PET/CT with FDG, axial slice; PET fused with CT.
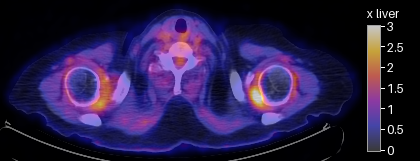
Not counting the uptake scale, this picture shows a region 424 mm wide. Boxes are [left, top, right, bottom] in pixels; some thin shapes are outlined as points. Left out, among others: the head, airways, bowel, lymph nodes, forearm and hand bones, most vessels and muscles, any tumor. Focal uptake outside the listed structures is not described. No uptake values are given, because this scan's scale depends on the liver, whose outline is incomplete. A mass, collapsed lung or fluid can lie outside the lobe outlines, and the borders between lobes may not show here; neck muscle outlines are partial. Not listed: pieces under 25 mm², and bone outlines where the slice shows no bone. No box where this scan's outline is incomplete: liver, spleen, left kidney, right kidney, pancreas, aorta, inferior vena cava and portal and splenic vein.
The slice passes through the lower neck.
Structures:
Left thyroid lobe: [190, 28, 197, 38]
Right thyroid lobe: [163, 24, 171, 36]
Left deep back muscles (part): [183, 78, 198, 96]
Right deep back muscles (part): [153, 75, 171, 97]
Left clavicle: [232, 73, 248, 102]
Right clavicle: [107, 75, 128, 104]
Left humerus: [258, 65, 292, 106]
Right humerus: [65, 67, 100, 107]
Left scapula: [262, 110, 282, 123] and [243, 75, 252, 85]
Right scapula: [79, 111, 99, 124]
Vertebrae (parts of three levels): [172, 42, 190, 51] and outline 171,48 178,52 191,51 193,57 204,58 181,74 180,91 176,94 176,78 173,72 163,66 155,53 159,51 166,54 and [149, 64, 161, 71]